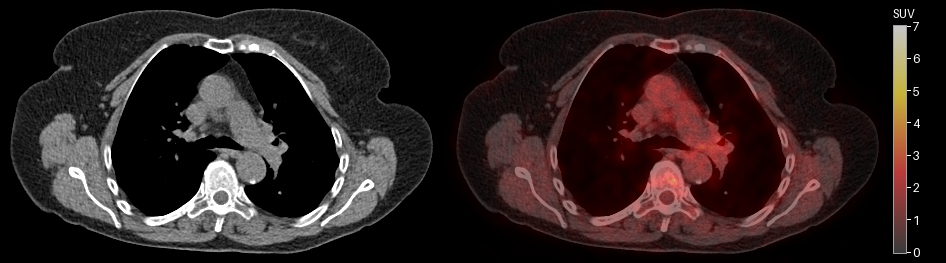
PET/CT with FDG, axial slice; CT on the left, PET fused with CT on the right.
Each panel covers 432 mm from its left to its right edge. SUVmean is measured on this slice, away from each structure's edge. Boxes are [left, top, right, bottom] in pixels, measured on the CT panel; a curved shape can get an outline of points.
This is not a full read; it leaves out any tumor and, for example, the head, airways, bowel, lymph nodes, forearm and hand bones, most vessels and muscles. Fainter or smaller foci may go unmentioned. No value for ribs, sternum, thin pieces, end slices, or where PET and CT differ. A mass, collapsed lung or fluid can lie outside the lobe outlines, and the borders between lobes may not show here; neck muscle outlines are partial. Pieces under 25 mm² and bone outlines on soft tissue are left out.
Chest.
Outlined structures:
- Left lower lobe: [246, 167, 331, 217]; SUVmean 0.6
- Right lower lobe: outline 207,151 211,151 214,157 203,168 197,191 166,214 146,214 144,212 165,201 193,174
- Left upper lobe: [233, 53, 339, 183]; SUVmean 0.5
- Right upper lobe: [112, 45, 228, 211]; SUVmean 0.5
- Aorta: [200, 75, 232, 106] and [236, 151, 265, 183]; SUVmean 1.8
- Pulmonary artery: [227, 102, 279, 161]; SUVmean 1.7
- Left deep back muscles: [224, 215, 260, 235]; SUVmean 0.8
- Right deep back muscles: [181, 212, 214, 232]; SUVmean 0.8
- Left scapula: [321, 179, 373, 224]
- Right scapula: outline 71,167 77,167 83,172 89,192 113,212 119,226 116,225 111,214 90,197 83,182 70,174 69,169
- Sternum: [205, 39, 234, 53]
- Vertebrae (parts of two levels): [187, 162, 252, 218] and [215, 218, 223, 231]; SUVmean 1.4
- Right ribs: [127, 45, 166, 97] and [104, 147, 111, 169] and [107, 179, 117, 194] and outline 201,184 204,194 185,213 163,223 147,223 146,219 166,215 184,205 197,193 and [118, 201, 131, 214]
- Left ribs: [270, 51, 311, 98] and [332, 128, 340, 146] and [340, 155, 348, 172] and [332, 178, 342, 197] and [238, 187, 255, 211] and [293, 205, 325, 226]